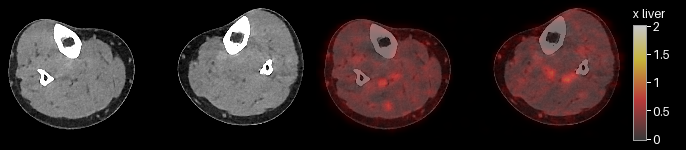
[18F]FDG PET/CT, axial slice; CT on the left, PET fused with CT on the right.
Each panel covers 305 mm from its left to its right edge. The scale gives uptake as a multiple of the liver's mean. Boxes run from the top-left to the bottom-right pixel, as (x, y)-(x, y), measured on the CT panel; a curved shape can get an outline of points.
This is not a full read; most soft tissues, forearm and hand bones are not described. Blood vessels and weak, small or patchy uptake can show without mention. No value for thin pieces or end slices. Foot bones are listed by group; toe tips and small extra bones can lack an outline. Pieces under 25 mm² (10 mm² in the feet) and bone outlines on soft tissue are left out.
Lower legs.
[{"structure": "left fibula", "location": "(261, 59)-(272, 74)"}, {"structure": "right fibula", "location": "(38, 69)-(52, 86)"}, {"structure": "left tibia", "location": "(224, 15)-(250, 54)", "uptake": "mean uptake 0.1 times the liver's"}, {"structure": "right tibia", "location": "(53, 22)-(81, 58)", "uptake": "mean uptake 0.1 times the liver's"}]